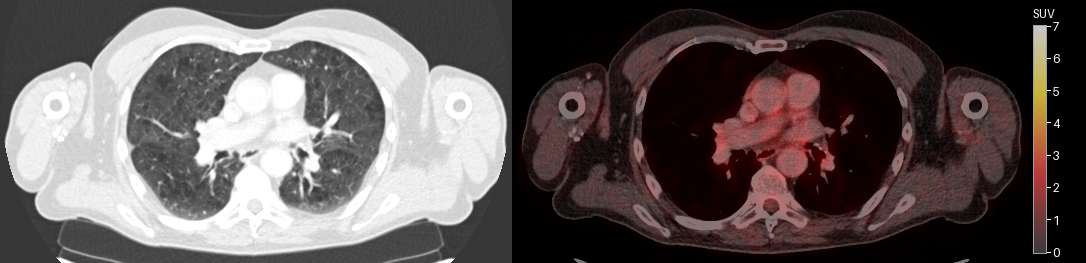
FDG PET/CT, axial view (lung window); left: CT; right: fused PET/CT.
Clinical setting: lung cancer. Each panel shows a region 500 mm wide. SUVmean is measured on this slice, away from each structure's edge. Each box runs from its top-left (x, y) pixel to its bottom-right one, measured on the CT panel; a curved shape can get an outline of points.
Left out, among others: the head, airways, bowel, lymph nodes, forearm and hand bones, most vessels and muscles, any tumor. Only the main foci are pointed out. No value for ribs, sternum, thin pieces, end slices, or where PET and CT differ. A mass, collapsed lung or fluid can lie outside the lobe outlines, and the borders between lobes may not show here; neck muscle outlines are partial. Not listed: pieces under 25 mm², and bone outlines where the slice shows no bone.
Thoracic level.
[{"structure": "left lower lobe", "location": "(278, 148) to (373, 213)", "uptake": "SUVmean about 0.4"}, {"structure": "right lower lobe", "location": "(131, 142) to (243, 219)", "uptake": "SUVmean about 0.3"}, {"structure": "right middle lobe", "location": "(126, 85) to (220, 155)", "uptake": "SUVmean about 0.2"}, {"structure": "left upper lobe", "location": "(263, 40) to (385, 159)", "uptake": "SUVmean about 0.3"}, {"structure": "right upper lobe", "location": "(129, 43) to (260, 109)", "uptake": "SUVmean about 0.3"}, {"structure": "aorta", "location": "(235, 82) to (267, 113) and (260, 148) to (291, 176)", "uptake": "SUVmean about 1.2"}, {"structure": "pulmonary artery", "location": "(269, 74) to (303, 109) and (209, 119) to (263, 149) and (311, 159) to (317, 167)", "uptake": "SUVmean about 1.2"}, {"structure": "left deep back muscles", "location": "(260, 223) to (300, 239)", "uptake": "SUVmean about 0.6"}, {"structure": "right deep back muscles", "location": "(215, 222) to (250, 241)", "uptake": "SUVmean about 0.8"}, {"structure": "left humerus", "location": "(446, 92) to (471, 118)", "uptake": "SUVmean about 0.3"}, {"structure": "right humerus", "location": "(43, 92) to (68, 118)", "uptake": "SUVmean about 0.4"}, {"structure": "left scapula", "location": "outline (391, 194) (398, 197) (398, 201) (394, 206) (386, 212) (378, 214) (359, 228) (353, 229) (355, 225) (368, 221)"}, {"structure": "right scapula", "location": "outline (119, 205) (125, 206) (140, 222) (151, 229) (152, 235) (148, 235) (141, 228) (129, 222) (119, 210)"}, {"structure": "sternum", "location": "(239, 40) to (270, 52)"}, {"structure": "vertebrae (parts of two levels)", "location": "outline (248, 166) (254, 166) (268, 177) (268, 206) (287, 216) (290, 219) (288, 226) (281, 226) (267, 216) (258, 216) (264, 205) (256, 196) (245, 203) (251, 215) (243, 216) (230, 226) (220, 226) (240, 206) (235, 182) (238, 174) and (251, 220) to (260, 230)", "uptake": "SUVmean about 1.0"}, {"structure": "right ribs", "location": "(152, 40) to (176, 61) and (120, 91) to (130, 113) and (118, 139) to (126, 162) and (131, 176) to (145, 198) and outline (234, 193) (237, 204) (218, 223) (212, 221) (200, 229) (180, 229) (161, 221) (161, 216) (188, 222) (211, 219) (227, 206)"}, {"structure": "left ribs", "location": "(346, 51) to (370, 72) and (381, 90) to (390, 107) and (386, 123) to (394, 141) and (377, 154) to (385, 175) and (337, 188) to (370, 218) and (272, 193) to (285, 211)"}]